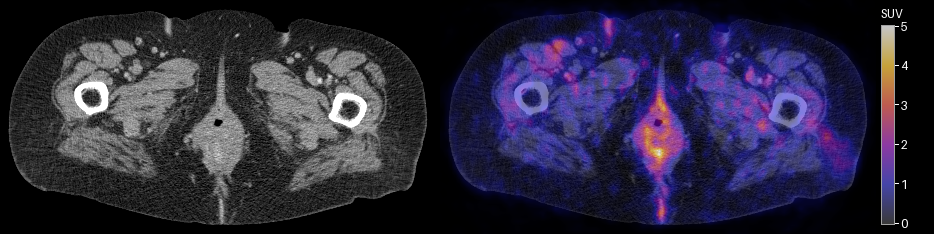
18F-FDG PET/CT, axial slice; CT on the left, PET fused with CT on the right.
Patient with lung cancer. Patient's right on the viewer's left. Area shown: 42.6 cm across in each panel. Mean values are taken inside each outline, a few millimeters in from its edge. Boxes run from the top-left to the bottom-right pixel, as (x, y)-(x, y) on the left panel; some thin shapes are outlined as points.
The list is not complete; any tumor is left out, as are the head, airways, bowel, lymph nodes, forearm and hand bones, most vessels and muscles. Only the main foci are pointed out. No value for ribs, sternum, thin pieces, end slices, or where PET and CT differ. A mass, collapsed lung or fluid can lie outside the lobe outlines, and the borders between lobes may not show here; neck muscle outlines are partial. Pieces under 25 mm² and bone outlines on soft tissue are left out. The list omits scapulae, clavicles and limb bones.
Upper thighs.
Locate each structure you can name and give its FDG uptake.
Anatomy and uptake:
- Left gluteus maximus: (296, 137)-(376, 184); SUVmean 0.8
- Right gluteus maximus: (67, 128)-(150, 173); SUVmean 0.7